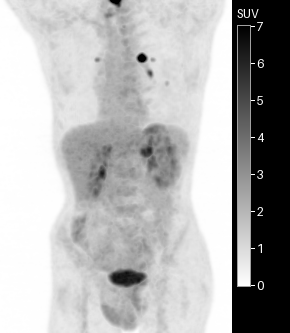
FDG PET of the trunk, maximum intensity projection, left anterior oblique view, rotated 25°, from the shoulders to the upper thighs; darker means more uptake.
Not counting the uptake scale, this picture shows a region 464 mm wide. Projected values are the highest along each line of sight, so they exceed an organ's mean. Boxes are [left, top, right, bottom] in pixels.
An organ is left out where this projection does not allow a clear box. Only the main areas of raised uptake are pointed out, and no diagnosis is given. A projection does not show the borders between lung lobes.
Organs that stand out:
- Heart: [95, 71, 151, 128]; peak SUV 3.0 in this picture
- Spleen: [147, 123, 190, 167]; projected value about SUV 2.1
- Left kidney: [144, 137, 182, 194]; peak SUV 4.7 in this picture
- Right kidney: [82, 142, 115, 206]; peak SUV 6.2 in this picture
- Urinary bladder: [107, 268, 148, 290]; peak SUV 6.6 in this picture
There is a focus of increased uptake in the lower neck or upper chest, near the midline (peak over SUV 7, where the scale ends), at [107, 0, 123, 8]. Focal uptake in the left lung field, in or next to the left upper lobe, at [135, 53, 147, 63]: peak over SUV 7, where the scale ends. A focus of increased uptake lies in the chest, near the midline, at [103, 11, 112, 18]; peak SUV 3.8 in this picture.
There is also increased uptake at [141, 145, 152, 154] on this projection (peak SUV 6.1 in this picture).